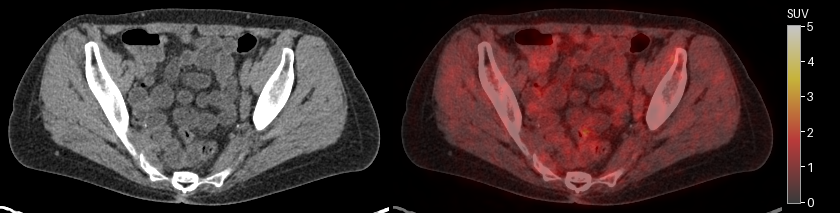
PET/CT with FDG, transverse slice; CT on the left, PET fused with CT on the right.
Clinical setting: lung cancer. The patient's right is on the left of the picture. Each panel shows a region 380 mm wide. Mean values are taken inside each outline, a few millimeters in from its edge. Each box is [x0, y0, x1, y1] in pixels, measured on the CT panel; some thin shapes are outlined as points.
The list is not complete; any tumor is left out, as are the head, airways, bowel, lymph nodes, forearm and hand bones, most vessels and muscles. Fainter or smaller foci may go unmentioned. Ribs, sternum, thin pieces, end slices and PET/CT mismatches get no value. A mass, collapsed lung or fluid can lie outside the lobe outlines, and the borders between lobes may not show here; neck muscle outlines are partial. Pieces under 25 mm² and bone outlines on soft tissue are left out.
Pelvis.
Left iliac artery: [242, 57, 252, 69]. The left iliac vein is at [239, 68, 249, 87]. Right iliac vein at [135, 63, 143, 76]. The left gluteus maximus is at outline 339,113 340,132 323,146 275,162 238,183 230,181 239,168 273,140 324,122, mean SUV 0.7. Right gluteus maximus outline 45,111 74,123 131,160 146,176 146,181 136,183 59,141 45,126: mean SUV 0.6. The left gluteus medius is at [272, 45, 341, 135], mean SUV 0.9. Right gluteus medius outline 58,43 66,45 67,84 109,130 110,136 101,135 83,122 56,115 45,106 42,83 48,57: mean SUV 0.9. Left gluteus minimus outline 301,48 311,77 308,92 295,109 282,115 298,81 296,56: mean SUV 0.8. Right gluteus minimus outline 76,39 81,43 84,79 97,99 101,113 88,106 71,81 70,51 71,43: mean SUV 1.0. The left iliopsoas muscle is at [248, 33, 291, 87], mean SUV 1.1. Right iliopsoas muscle outline 90,31 97,31 104,44 131,65 131,79 123,89 116,86 108,73: mean SUV 0.8. The left iliac bone is at [253, 48, 294, 129], mean SUV 1.0. Right iliac bone, outline 88,42 97,45 104,69 120,91 127,113 126,138 135,155 116,133 88,84 85,70 85,45, mean SUV 1.0. The sacrum is at outline 141,154 150,167 168,179 179,171 195,174 199,179 225,170 229,173 220,186 201,183 182,192 169,179 153,181 142,169, mean SUV 0.9.